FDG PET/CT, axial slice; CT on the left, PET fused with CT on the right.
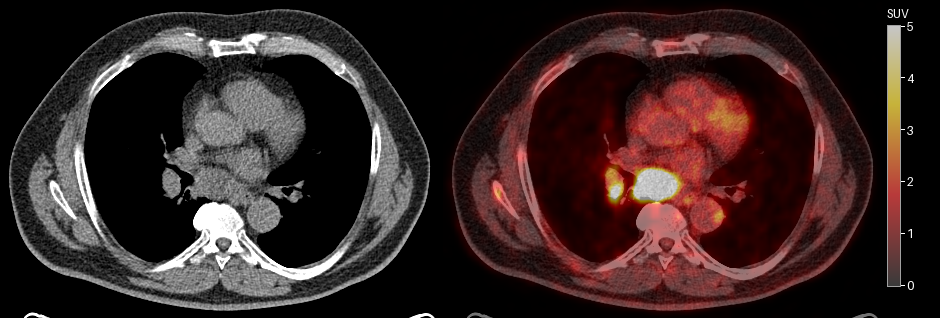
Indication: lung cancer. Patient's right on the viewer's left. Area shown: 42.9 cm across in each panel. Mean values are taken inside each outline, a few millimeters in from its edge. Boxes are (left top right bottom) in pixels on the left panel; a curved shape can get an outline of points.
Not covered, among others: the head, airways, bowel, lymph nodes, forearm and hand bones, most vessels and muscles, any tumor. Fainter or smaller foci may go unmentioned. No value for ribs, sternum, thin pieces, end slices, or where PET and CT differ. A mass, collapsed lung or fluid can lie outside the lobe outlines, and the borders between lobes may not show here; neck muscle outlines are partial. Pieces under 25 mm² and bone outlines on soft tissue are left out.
The slice passes through the chest.
Outlined structures:
- Left lower lobe: (258 146 369 267); SUVmean 0.5
- Right lower lobe: (89 166 198 261); SUVmean 0.5
- Right middle lobe: (86 54 202 176); SUVmean 0.5
- Left upper lobe: (264 56 371 182); SUVmean 0.4
- Myocardium: (264 109 305 148); SUVmean 2.2
- Left atrium: (221 149 260 173); SUVmean 1.5
- Right atrium: (193 102 205 118)
- Right ventricle: (223 79 283 125); SUVmean 1.6
- Aorta: (195 111 240 145) and (247 197 280 233); SUVmean 1.5
- Pulmonary artery: (249 125 258 128)
- Left deep back muscles: (226 259 272 289); SUVmean 0.9
- Right deep back muscles: (169 257 215 285); SUVmean 0.8
- Right scapula: (50 182 73 216)
- Sternum: (212 38 253 56)
- Vertebrae (parts of two levels): (193 202 243 252) and (244 254 255 262) and (216 256 229 267) and (192 256 198 261)
- Right ribs: outline 127,56 129,65 122,67 94,96 90,95 96,80 116,63 123,63 and outline 78,149 85,166 97,225 103,236 90,216 79,187 76,172 and outline 202,232 207,236 206,241 181,265 158,269 159,266 177,257 191,246
- Left ribs: (335 65 357 85) and (370 126 380 175) and outline 242,232 267,257 290,270 311,270 339,255 315,275 292,278 264,267 241,242
Focal uptake in the chest, near the midline, next to the spine, at (188 168 236 202): peak above SUV 5, the top of the scale. A focus of increased uptake lies in the chest, right of the midline, next to the right lower lobe, at (166 181 179 202); peak above SUV 5, the top of the scale.